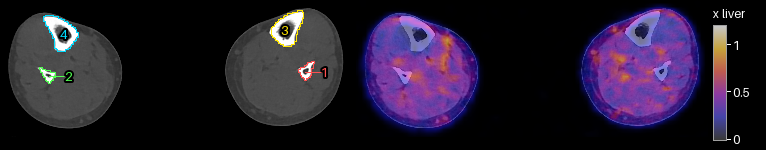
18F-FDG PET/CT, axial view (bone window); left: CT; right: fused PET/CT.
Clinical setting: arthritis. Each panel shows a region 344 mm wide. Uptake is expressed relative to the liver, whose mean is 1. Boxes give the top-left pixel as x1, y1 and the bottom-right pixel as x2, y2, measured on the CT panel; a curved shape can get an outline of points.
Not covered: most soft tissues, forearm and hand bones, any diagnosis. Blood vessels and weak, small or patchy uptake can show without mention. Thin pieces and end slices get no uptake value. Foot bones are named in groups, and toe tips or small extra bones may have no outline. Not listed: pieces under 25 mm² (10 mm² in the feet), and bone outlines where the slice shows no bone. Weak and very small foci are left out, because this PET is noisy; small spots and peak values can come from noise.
The slice passes through the lower legs.
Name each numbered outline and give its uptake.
1: left fibula
2: right fibula
3: left tibia, mean uptake 0.1 times the liver's
4: right tibia, mean uptake 0.2 times the liver's